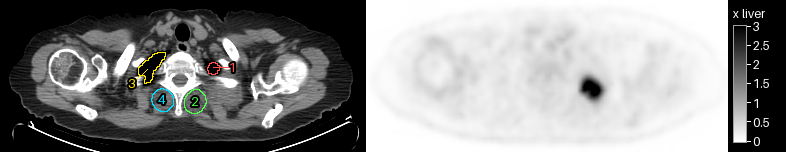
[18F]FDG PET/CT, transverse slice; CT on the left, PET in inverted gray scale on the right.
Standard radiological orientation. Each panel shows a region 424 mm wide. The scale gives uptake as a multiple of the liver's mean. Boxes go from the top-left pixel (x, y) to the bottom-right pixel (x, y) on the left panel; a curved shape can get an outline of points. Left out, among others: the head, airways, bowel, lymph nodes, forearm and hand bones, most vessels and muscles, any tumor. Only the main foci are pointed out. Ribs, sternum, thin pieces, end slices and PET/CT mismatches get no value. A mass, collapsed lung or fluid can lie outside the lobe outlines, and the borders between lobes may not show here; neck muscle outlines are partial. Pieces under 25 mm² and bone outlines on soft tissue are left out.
Level of the thoracic inlet.
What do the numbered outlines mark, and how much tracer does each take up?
1: upper lobe of the left lung
2: left paraspinal muscles, about 0.4 x liver
3: upper lobe of the right lung
4: right paraspinal muscles, about 0.3 x liver
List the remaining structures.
Left lobe of the thyroid: (185, 20) to (196, 26)
Right lobe of the thyroid: (169, 20) to (179, 25)
Left clavicle: (224, 40) to (238, 62)
Right clavicle: (115, 47) to (132, 75)
Left humerus: (280, 59) to (307, 88); about 0.3 x liver
Right humerus: (49, 49) to (87, 90); about 0.2 x liver
Left scapula: (252, 71) to (297, 96) and (263, 103) to (282, 126); about 0.4 x liver
Right scapula: (78, 56) to (108, 92) and (76, 104) to (95, 118)
Vertebrae (parts of two levels): (167, 52) to (193, 63) and outline (170, 65) (191, 65) (202, 82) (184, 93) (178, 115) (175, 113) (174, 94) (158, 82) (165, 76)
Right ribs: (133, 58) to (143, 66) and (155, 63) to (165, 74) and (128, 76) to (142, 86)
Left ribs: (218, 60) to (230, 69) and (195, 64) to (205, 74) and (214, 77) to (236, 87)
Focal uptake in the lower neck, left of the midline, next to a left rib, at (214, 76) to (237, 100): peak above the display maximum of 3 x liver.